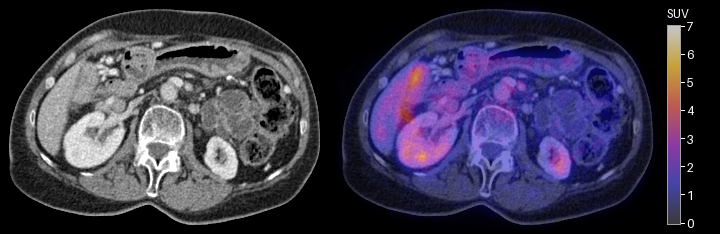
FDG PET/CT, transverse slice; CT on the left, PET fused with CT on the right.
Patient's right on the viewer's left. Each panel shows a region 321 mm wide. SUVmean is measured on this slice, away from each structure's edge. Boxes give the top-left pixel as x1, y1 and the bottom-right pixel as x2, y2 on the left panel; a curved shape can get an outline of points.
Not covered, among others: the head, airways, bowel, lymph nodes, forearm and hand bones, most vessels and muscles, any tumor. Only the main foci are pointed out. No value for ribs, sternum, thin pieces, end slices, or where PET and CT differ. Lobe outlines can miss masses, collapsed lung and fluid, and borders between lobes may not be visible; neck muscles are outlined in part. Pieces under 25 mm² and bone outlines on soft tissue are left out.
The slice passes through the abdomen.
Left kidney, x1=203 y1=136 x2=237 y2=178, SUVmean 2.2. The right kidney is at x1=64 y1=113 x2=125 y2=167, SUVmean 3.0. The liver is at x1=37 y1=59 x2=85 y2=155, SUVmean 2.2. Stomach, x1=174 y1=42 x2=250 y2=77, SUVmean 1.4. Aorta x1=160 y1=84 x2=177 y2=101: SUVmean 2.2. Left deep back muscles, x1=163 y1=170 x2=223 y2=207, SUVmean 0.8. Right deep back muscles, x1=84 y1=167 x2=145 y2=198, SUVmean 0.7. Left psoas: x1=187 y1=130 x2=191 y2=152. Right psoas: x1=126 y1=125 x2=134 y2=147. Vertebrae (parts of two levels), x1=134 y1=105 x2=183 y2=166 and x1=169 y1=151 x2=179 y2=171 and x1=143 y1=155 x2=173 y2=195, SUVmean 1.7. The right ribs are at x1=46 y1=78 x2=52 y2=84 and x1=30 y1=111 x2=34 y2=124 and x1=41 y1=155 x2=51 y2=164. Left ribs at x1=300 y1=121 x2=305 y2=134 and x1=269 y1=170 x2=280 y2=178.
On PET there is increased uptake at x1=69 y1=110 x2=75 y2=119 and x1=85 y1=153 x2=92 y2=159, in or next to the right kidney (brightest of these: peak SUV 4.8 in this picture).
There is also increased uptake at x1=77 y1=70 x2=86 y2=85 (peak SUV 4.9 in this picture).